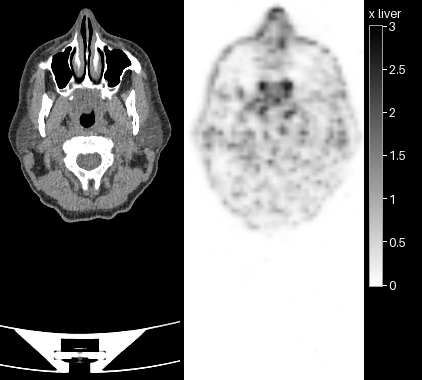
[18F]FDG PET/CT, transverse slice; left: CT; right: PET, darker meaning more uptake.
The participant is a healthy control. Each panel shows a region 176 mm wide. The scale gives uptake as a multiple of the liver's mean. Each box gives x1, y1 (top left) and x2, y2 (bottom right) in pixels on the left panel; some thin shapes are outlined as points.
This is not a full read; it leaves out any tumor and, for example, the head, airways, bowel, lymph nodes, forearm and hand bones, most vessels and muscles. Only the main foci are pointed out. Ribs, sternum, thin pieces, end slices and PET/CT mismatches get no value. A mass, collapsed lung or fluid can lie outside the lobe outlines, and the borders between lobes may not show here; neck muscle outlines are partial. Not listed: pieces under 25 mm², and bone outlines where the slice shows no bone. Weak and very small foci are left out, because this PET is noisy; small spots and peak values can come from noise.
Level of the upper cervical spine.
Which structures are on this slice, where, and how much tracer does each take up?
Cervical vertebra: x1=64 y1=136 x2=112 y2=189; mean uptake 0.6 times the liver's
There is a focus of increased uptake at the level of the upper neck, near the midline, in front of the spine (peak uptake 2.7 times the liver's mean), at x1=61 y1=79 x2=108 y2=116. Focal uptake at the level of the upper neck, over 4 cm in front of the spine, near the midline, at x1=84 y1=8 x2=99 y2=21: peak uptake 2.3 times the liver's mean. There is a focus of increased uptake at the level of the upper neck, left of the midline, in front of the spine (peak uptake 2.2 times the liver's mean), at x1=99 y1=107 x2=111 y2=118.